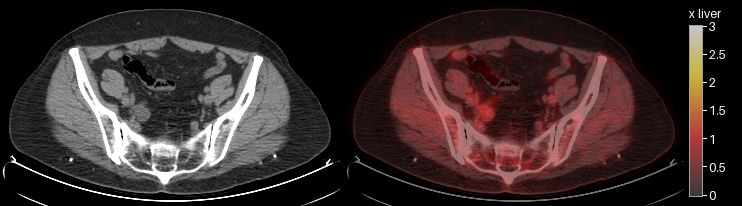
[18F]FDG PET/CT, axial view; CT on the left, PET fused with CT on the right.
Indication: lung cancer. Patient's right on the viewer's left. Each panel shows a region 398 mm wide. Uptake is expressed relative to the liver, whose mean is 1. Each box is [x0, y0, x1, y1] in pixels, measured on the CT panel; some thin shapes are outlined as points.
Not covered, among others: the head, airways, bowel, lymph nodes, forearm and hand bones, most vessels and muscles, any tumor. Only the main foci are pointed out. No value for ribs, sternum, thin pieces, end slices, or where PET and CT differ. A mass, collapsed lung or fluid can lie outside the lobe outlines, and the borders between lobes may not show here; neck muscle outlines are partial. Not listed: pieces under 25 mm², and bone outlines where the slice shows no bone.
Pelvic level.
The right iliac artery is at [124, 87, 129, 92]. The left iliac vein is at [203, 95, 211, 105]. Right iliac vein: [122, 97, 129, 106]. Right deep back muscles: [141, 174, 154, 179]. Left gluteus maximus outline 271,135 279,135 282,139 274,151 229,170 216,172 235,153: mean uptake 0.4 times the liver's. Right gluteus maximus, outline 54,127 69,131 125,169 128,175 107,169 63,144 55,137, mean uptake 0.4 times the liver's. The left gluteus medius is at [231, 71, 286, 148], mean uptake 0.5 times the liver's. The right gluteus medius is at [47, 68, 102, 145], mean uptake 0.6 times the liver's. Left gluteus minimus outline 263,65 269,72 263,95 256,109 244,117 243,114 254,94 258,70: mean uptake 0.4 times the liver's. The right gluteus minimus is at outline 68,60 72,65 76,83 88,109 79,103 69,85 65,68. Left iliopsoas, [207, 63, 251, 113], mean uptake 0.5 times the liver's. The right iliopsoas is at outline 82,58 86,60 99,84 105,71 114,71 121,76 125,86 121,96 116,97 100,89 101,96 112,108 106,107 97,98 88,81, mean uptake 0.6 times the liver's. Left ilium outline 257,55 262,61 252,98 232,132 223,157 211,165 208,161 211,129 241,98: mean uptake 0.6 times the liver's. The right ilium is at outline 72,48 77,49 86,79 96,99 114,114 121,125 119,132 122,149 119,163 109,157 99,121 79,87 74,62 69,54, mean uptake 0.7 times the liver's. Sacrum [121, 125, 210, 183]: mean uptake 0.6 times the liver's.